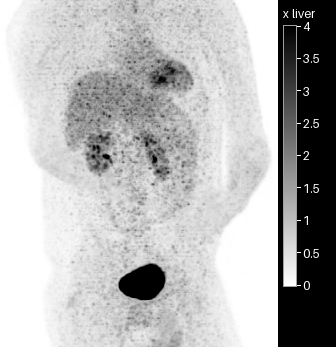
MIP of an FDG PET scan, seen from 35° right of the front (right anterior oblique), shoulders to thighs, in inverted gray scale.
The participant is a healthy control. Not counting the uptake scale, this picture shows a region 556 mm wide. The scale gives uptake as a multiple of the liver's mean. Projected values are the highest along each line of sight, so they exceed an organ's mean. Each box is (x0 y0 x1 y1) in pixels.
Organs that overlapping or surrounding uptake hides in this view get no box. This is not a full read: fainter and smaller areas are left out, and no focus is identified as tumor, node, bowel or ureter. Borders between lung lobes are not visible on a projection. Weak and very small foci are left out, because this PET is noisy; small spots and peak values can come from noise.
| Structure | Location | Uptake |
|---|---|---|
| heart | (116 41 194 99) | peak over 4 x liver, where the scale ends |
| liver | (64 70 179 154) | projected value about 1.7 x the liver's mean |
| right kidney | (79 124 122 177) | peak over 4 x liver, where the scale ends |
| left kidney | (134 124 175 182) | peak over 4 x liver, where the scale ends |
| urinary bladder | (117 263 167 302) | peak over 4 x liver, where the scale ends |